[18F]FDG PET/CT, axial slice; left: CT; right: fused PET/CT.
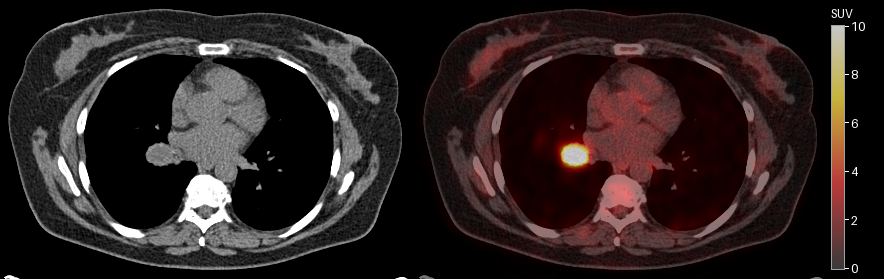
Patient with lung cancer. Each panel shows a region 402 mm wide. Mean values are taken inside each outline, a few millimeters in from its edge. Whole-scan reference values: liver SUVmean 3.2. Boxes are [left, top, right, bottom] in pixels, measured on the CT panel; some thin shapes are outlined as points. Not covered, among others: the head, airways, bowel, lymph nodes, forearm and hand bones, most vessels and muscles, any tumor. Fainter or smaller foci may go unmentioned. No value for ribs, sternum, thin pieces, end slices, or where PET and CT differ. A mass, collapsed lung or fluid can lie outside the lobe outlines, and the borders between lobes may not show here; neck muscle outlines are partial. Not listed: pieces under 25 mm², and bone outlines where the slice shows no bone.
Thoracic level.
| Structure | Location | Uptake |
|---|---|---|
| left lower lobe | [232, 119, 331, 228] | SUVmean 0.7, well below the liver |
| right lower lobe | [87, 143, 194, 228] | SUVmean 0.6, well below the liver |
| right middle lobe | [84, 83, 177, 151] | SUVmean 0.6, well below the liver |
| left upper lobe | [215, 59, 329, 144] | SUVmean 0.6, well below the liver |
| right upper lobe | [104, 56, 199, 88] | SUVmean 0.5, well below the liver |
| myocardium | [229, 94, 268, 131] | SUVmean 1.4, below the liver |
| left atrium | [183, 123, 243, 161] | SUVmean 1.6, below the liver |
| right atrium | [170, 83, 189, 121] | SUVmean 1.4, below the liver |
| right ventricle | [204, 67, 248, 100] | SUVmean 1.5, below the liver |
| aorta | [186, 92, 222, 121] and [215, 160, 237, 181] | SUVmean 1.8, below the liver |
| left deep back muscles | [209, 225, 251, 247] | SUVmean 0.9 |
| right deep back muscles | [160, 225, 199, 245] | SUVmean 1.2 |
| left scapula | [339, 172, 353, 193] | - |
| right scapula | [58, 157, 79, 194] | - |
| sternum | [200, 44, 227, 54] | - |
| vertebrae (parts of two levels) | [187, 176, 225, 207] and [187, 216, 222, 232] and [200, 237, 203, 244] | SUVmean 2.4 |
| right ribs | [109, 57, 135, 75] and [78, 109, 86, 133] and [79, 163, 88, 191] and [178, 202, 188, 221] and [113, 223, 143, 236] | - |
| left ribs | [280, 59, 306, 73] and [329, 102, 337, 121] and [330, 151, 339, 176] and [221, 201, 231, 221] and [280, 205, 320, 236] | - |
Focal uptake in the right lung field, at [145, 143, 173, 167]: peak above SUV 10, the top of the scale.